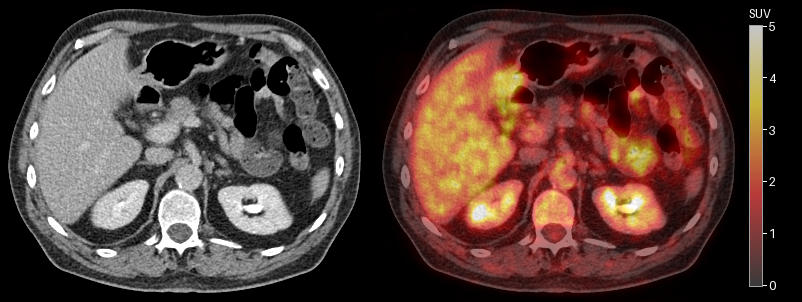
18F-FDG PET/CT, axial slice; CT on the left, PET fused with CT on the right.
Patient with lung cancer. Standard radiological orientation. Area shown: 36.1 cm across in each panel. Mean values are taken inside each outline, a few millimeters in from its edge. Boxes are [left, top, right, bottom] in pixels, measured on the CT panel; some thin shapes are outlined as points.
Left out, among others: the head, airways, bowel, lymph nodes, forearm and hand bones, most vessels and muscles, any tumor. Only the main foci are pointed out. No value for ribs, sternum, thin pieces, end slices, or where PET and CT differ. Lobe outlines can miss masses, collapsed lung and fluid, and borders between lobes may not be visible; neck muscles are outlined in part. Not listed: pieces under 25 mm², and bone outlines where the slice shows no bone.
Abdominal level.
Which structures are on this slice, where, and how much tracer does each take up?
The left adrenal gland is at [215, 168, 229, 175]. Right adrenal gland: [138, 161, 149, 164]. The left kidney is at [218, 184, 291, 234], SUVmean about 2.8. Right kidney [92, 179, 148, 229]: SUVmean about 3.3. Liver [36, 38, 142, 223]: SUVmean about 2.6. The pancreas is at [166, 96, 195, 123], SUVmean about 1.0. The spleen is at [312, 168, 328, 198]. Stomach [140, 39, 226, 87]: SUVmean about 0.7; within 1 cm of its outline or inside it: peak SUV 4.6 in this picture. Aorta, [175, 164, 202, 189], SUVmean about 2.1. The inferior vena cava is at [146, 147, 172, 163], SUVmean about 1.2. Portal and splenic vein [146, 121, 179, 143] and [183, 116, 200, 126]: SUVmean about 1.9. Left deep back muscles, [187, 247, 255, 275], SUVmean about 0.9. Right deep back muscles [110, 249, 175, 274]: SUVmean about 0.9. Vertebra [156, 190, 203, 252]: SUVmean about 2.6. The right ribs are at [43, 75, 54, 94] and [30, 122, 37, 137] and [27, 165, 34, 186] and [47, 216, 66, 234] and [144, 237, 156, 243] and [96, 249, 114, 255]. Left ribs: [313, 68, 328, 87] and [335, 113, 342, 127] and [337, 156, 342, 174] and [310, 213, 325, 231] and [212, 239, 240, 248] and [263, 247, 283, 254].
Increased uptake in or close to the left kidney lies at [230, 191, 242, 209] and [251, 196, 269, 213]; highest among them: peak over SUV 5, where the scale ends. On PET there is increased uptake at [98, 204, 117, 220], in or next to the right kidney (peak over SUV 5, where the scale ends).
Further areas of uptake in the abdomen or pelvis: [257, 149, 263, 155] and [266, 152, 272, 160]; highest among them: peak SUV 4.7 in this picture.